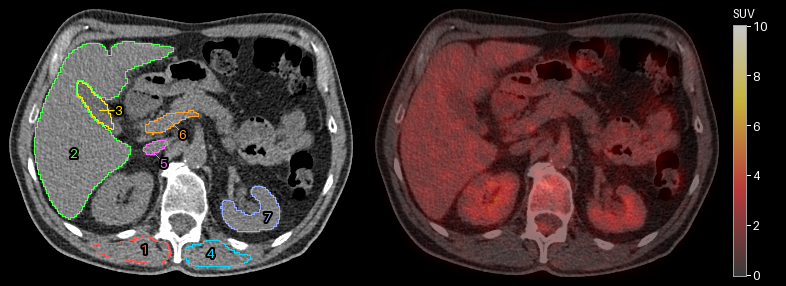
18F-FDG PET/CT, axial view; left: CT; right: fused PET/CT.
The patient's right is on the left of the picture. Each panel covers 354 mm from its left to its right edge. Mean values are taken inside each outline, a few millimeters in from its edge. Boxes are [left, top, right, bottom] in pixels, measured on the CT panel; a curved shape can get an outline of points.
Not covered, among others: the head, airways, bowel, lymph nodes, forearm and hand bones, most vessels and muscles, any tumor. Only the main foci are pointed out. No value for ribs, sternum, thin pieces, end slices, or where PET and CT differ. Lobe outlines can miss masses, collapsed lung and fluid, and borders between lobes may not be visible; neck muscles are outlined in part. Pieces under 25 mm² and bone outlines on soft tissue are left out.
Abdominal level.
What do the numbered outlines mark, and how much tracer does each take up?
1: right deep back muscles, SUVmean about 0.5
2: liver, SUVmean about 1.9
3: gallbladder, SUVmean about 1.6
4: left deep back muscles, SUVmean about 0.6
5: inferior vena cava
6: portal and splenic vein, SUVmean about 1.8
7: left kidney, SUVmean about 2.6
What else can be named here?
Right kidney: [91, 172, 153, 225]; SUVmean about 2.7
Pancreas: [168, 89, 231, 132] and [225, 140, 230, 146]; SUVmean about 1.4
Stomach: [132, 58, 221, 97]; SUVmean about 1.2
Aorta: [183, 143, 207, 166]; SUVmean about 1.7
Vertebrae (parts of two levels): [155, 163, 206, 240] and outline 166,232 172,232 180,238 187,234 192,234 195,237 195,240 189,240 180,246 179,262 173,260 172,243 163,237; SUVmean about 2.4
Right ribs: [29, 104, 37, 122] and [28, 158, 34, 179] and [65, 223, 81, 234] and [117, 230, 134, 237]
Left ribs: [329, 117, 335, 131] and [325, 175, 331, 191] and [272, 232, 291, 245] and [229, 240, 247, 248]
On PET there is increased uptake at [124, 197, 134, 209], in or next to the right kidney (peak SUV 4.6 in this picture).